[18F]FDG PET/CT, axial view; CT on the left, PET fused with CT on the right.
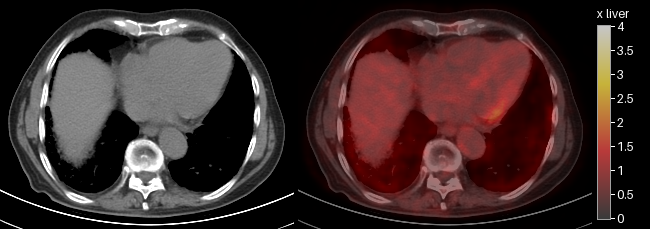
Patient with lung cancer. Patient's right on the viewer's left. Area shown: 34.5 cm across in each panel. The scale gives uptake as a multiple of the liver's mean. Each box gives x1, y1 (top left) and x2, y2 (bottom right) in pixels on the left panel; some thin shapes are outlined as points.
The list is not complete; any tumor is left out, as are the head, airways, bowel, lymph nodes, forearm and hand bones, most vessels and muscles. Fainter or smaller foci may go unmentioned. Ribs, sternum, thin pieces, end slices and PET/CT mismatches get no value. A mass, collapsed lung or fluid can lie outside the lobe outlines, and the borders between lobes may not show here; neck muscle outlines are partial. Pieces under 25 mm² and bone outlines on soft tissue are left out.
Level of the lung bases and upper abdomen.
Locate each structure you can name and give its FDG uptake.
On this slice:
Liver: x1=51 y1=55 x2=110 y2=156; mean uptake on this slice 0.9 times the whole liver's mean
Lower lobe of the left lung: x1=169 y1=113 x2=253 y2=191; about 0.6 x liver
Lower lobe of the right lung: x1=46 y1=113 x2=137 y2=194 and x1=46 y1=107 x2=49 y2=117; about 0.7 x liver
Middle lobe of the right lung: x1=60 y1=29 x2=125 y2=59
Upper lobe of the left lung: x1=206 y1=56 x2=253 y2=119; about 0.4 x liver
Heart muscle: outline 205,42 217,42 225,47 231,60 230,69 214,105 197,121 186,123 181,118 198,111 212,94 224,65 222,53 215,47 200,50 187,62 173,83 160,88 158,86 183,55
Left atrium: x1=148 y1=101 x2=177 y2=121; about 0.7 x liver
Right atrium: x1=120 y1=65 x2=151 y2=117; about 0.8 x liver
Left ventricle: x1=158 y1=48 x2=223 y2=117; about 0.9 x liver
Right ventricle: x1=130 y1=38 x2=199 y2=86; about 0.7 x liver
Aorta: x1=159 y1=128 x2=186 y2=159; about 0.7 x liver
IVC: x1=131 y1=113 x2=145 y2=119
Left paraspinal muscles: x1=150 y1=193 x2=190 y2=207; about 0.5 x liver
Right paraspinal muscles: x1=105 y1=192 x2=140 y2=208; about 0.6 x liver
Sternum: x1=136 y1=22 x2=163 y2=34
Vertebrae (parts of three levels): x1=127 y1=140 x2=157 y2=156 and outline 157,150 159,150 162,158 163,166 161,168 157,170 130,170 129,162 136,167 143,164 149,167 158,158 and x1=130 y1=175 x2=140 y2=182 and x1=150 y1=178 x2=159 y2=182 and x1=129 y1=182 x2=163 y2=197 and x1=143 y1=203 x2=147 y2=209
Right ribs: x1=47 y1=42 x2=64 y2=69 and x1=41 y1=85 x2=46 y2=106 and x1=40 y1=119 x2=44 y2=140 and x1=40 y1=154 x2=53 y2=178 and x1=67 y1=193 x2=92 y2=202
Left ribs: x1=222 y1=36 x2=243 y2=58 and x1=252 y1=77 x2=258 y2=95 and x1=254 y1=107 x2=259 y2=125 and x1=245 y1=138 x2=255 y2=163 and x1=201 y1=181 x2=233 y2=199